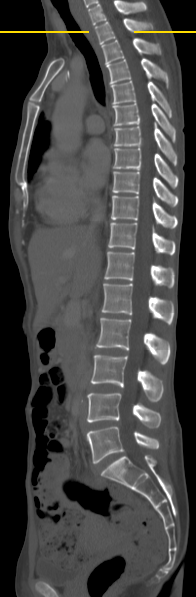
The yellow line on this side view shows where the following axial slice lies.
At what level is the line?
The line crosses the T2 vertebral body.
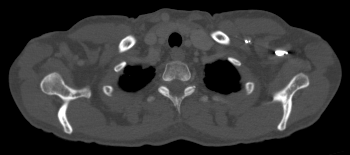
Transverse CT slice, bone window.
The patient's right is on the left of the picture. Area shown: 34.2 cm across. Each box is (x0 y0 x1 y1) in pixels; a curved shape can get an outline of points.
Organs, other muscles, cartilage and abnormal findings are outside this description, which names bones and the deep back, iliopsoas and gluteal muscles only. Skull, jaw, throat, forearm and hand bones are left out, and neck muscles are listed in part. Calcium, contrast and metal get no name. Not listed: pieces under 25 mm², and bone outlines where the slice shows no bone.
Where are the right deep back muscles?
At (146 98 172 120).
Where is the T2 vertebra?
At (163 61 191 80) and (158 87 194 111).
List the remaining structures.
Left 1st rib: (228 58 240 65)
Left clavicle: (211 30 230 45)
Left 2nd rib: (245 82 252 93)
Left deep back muscles: (183 98 208 122)
Right 1st rib: (114 62 125 71)
Right 2nd rib: (104 86 112 95)
Right clavicle: (118 35 135 53)
Right scapula: outline 52,72 58,73 74,88 88,86 90,90 88,97 72,101 67,108 66,115 72,128 70,133 63,130 57,117 62,101 55,95 44,93 40,87 41,80
Left scapula: (272 72 309 130)